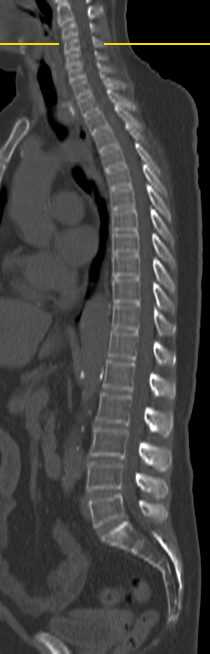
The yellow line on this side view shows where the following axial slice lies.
Level: C4.
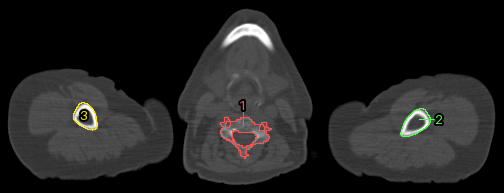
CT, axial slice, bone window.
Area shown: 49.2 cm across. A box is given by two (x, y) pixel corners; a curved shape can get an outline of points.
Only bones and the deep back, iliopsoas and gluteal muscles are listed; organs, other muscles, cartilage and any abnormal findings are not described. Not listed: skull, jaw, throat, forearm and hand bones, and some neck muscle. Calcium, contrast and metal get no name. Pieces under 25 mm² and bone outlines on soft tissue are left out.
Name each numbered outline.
1: C4 vertebra
2: left humerus
3: right humerus